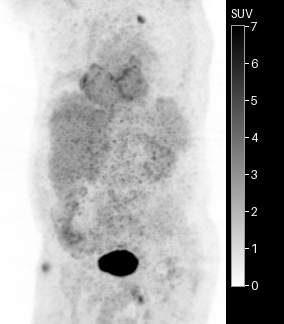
FDG PET of the trunk, maximum intensity projection, seen from 35° left of the front (left anterior oblique), shoulders to thighs, in inverted gray scale.
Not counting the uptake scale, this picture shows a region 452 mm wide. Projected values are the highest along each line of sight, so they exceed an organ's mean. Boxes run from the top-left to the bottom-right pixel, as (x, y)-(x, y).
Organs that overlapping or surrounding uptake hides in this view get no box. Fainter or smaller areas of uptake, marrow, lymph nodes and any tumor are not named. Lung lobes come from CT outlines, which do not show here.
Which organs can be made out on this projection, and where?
[{"structure": "heart", "location": "(77, 53)-(153, 111)", "uptake": "SUV up to 5.2 here"}, {"structure": "liver", "location": "(42, 95)-(124, 201)", "uptake": "around SUV 2.7 as projected"}, {"structure": "spleen", "location": "(138, 97)-(192, 158)", "uptake": "around SUV 2.1 as projected"}, {"structure": "right kidney", "location": "(77, 134)-(118, 186)", "uptake": "SUV up to 4.1 here"}, {"structure": "left kidney", "location": "(134, 137)-(180, 186)", "uptake": "SUV up to 4.1 here"}, {"structure": "bladder", "location": "(95, 247)-(140, 279)", "uptake": "peak above the display maximum of SUV 7"}]
A focus of increased uptake lies in the left lung field, in or next to the upper lobe of the left lung, at (137, 14)-(145, 24); SUV up to 5.1 here. A focus of increased uptake lies in the chest, right of the midline, at (93, 70)-(102, 77); SUV up to 3.7 here. There is a focus of increased uptake in the chest, left of the midline (SUV up to 3.5 here), at (132, 56)-(141, 63).